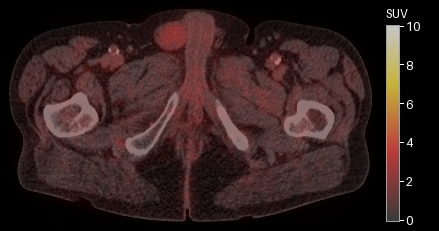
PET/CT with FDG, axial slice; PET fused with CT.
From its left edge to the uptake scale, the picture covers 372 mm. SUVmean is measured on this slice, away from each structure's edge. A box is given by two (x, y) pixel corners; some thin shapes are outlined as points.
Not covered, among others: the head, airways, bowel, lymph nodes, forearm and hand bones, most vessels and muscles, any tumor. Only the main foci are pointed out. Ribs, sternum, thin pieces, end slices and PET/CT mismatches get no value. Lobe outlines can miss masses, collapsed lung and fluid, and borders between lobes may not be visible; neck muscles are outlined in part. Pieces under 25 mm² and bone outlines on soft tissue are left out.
Pelvis.
[{"structure": "left gluteus maximus", "location": "(217, 148)-(343, 207)", "uptake": "SUVmean 0.7"}, {"structure": "right gluteus maximus", "location": "(39, 146)-(155, 201)", "uptake": "SUVmean 0.6"}, {"structure": "left iliopsoas", "location": "(293, 89)-(301, 97)"}, {"structure": "right iliopsoas", "location": "(77, 74)-(99, 97)", "uptake": "SUVmean 1.1"}, {"structure": "left inferior pubic (ischiopubic) ramus and ischium", "location": "outline (214, 98) (224, 108) (232, 124) (246, 137) (246, 150) (240, 150) (231, 141) (217, 116)", "uptake": "SUVmean 0.9"}, {"structure": "right inferior pubic (ischiopubic) ramus and ischium", "location": "outline (174, 92) (178, 94) (178, 101) (152, 147) (144, 154) (130, 153) (125, 145) (127, 139) (150, 128)", "uptake": "SUVmean 0.7"}, {"structure": "left femur", "location": "(284, 100)-(334, 138)", "uptake": "SUVmean 1.0"}, {"structure": "right femur", "location": "(43, 93)-(97, 137)", "uptake": "SUVmean 1.0"}]